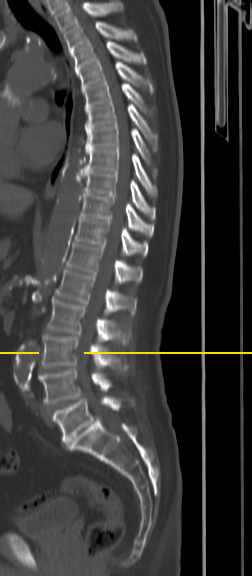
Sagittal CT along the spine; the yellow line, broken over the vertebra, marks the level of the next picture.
The line runs through the body of L3.
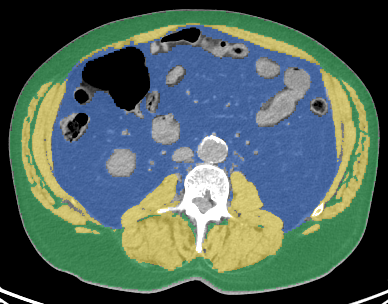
Transverse CT slice, soft-tissue window, with three tissues tinted.
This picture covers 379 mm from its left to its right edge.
Tissue areas on this L3 slice:
Yellow: skeletal muscle, 169 cm²
Green: subcutaneous fat, 224 cm²
Blue: visceral fat, 287 cm²